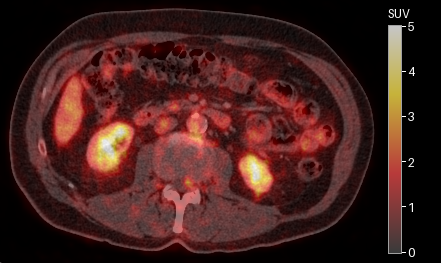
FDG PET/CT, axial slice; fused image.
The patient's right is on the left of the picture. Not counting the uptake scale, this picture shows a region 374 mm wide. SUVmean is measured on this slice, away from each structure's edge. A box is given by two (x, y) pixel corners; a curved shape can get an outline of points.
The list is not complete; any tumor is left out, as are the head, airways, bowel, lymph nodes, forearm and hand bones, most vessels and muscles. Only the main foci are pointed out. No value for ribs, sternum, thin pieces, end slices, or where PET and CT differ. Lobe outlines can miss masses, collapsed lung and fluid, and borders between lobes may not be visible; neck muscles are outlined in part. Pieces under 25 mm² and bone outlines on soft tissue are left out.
Abdomen.
[{"structure": "left kidney", "location": "(238, 156)-(271, 192)", "uptake": "mean SUV 3.6"}, {"structure": "right kidney", "location": "(86, 122)-(133, 170)", "uptake": "mean SUV 3.5"}, {"structure": "liver", "location": "(55, 77)-(82, 142)", "uptake": "mean SUV 2.3"}, {"structure": "pancreas", "location": "(161, 100)-(187, 110)"}, {"structure": "aorta", "location": "(186, 114)-(207, 133)", "uptake": "mean SUV 2.0"}, {"structure": "IVC", "location": "(154, 117)-(177, 133)", "uptake": "mean SUV 2.0"}, {"structure": "left paraspinal muscles", "location": "(186, 199)-(270, 239)", "uptake": "mean SUV 0.6"}, {"structure": "right paraspinal muscles", "location": "(92, 197)-(173, 235)", "uptake": "mean SUV 0.6"}, {"structure": "left psoas muscle", "location": "(214, 149)-(231, 188)", "uptake": "mean SUV 0.8"}, {"structure": "right psoas muscle", "location": "(135, 145)-(151, 185)", "uptake": "mean SUV 0.5"}, {"structure": "vertebrae (parts of two levels)", "location": "(169, 134)-(202, 147) and outline (169, 189) (174, 191) (180, 200) (183, 199) (184, 194) (189, 193) (193, 193) (196, 197) (196, 202) (188, 202) (183, 208) (180, 232) (174, 230) (177, 205) (173, 199) (164, 196) and (195, 189)-(199, 202)"}, {"structure": "right rib", "location": "(38, 139)-(45, 153)"}]
On PET there is increased uptake at (251, 162)-(259, 181), in or next to the left kidney (peak above the display maximum of SUV 5). Increased uptake in or close to the right kidney lies at (101, 128)-(124, 157); peak above the display maximum of SUV 5.